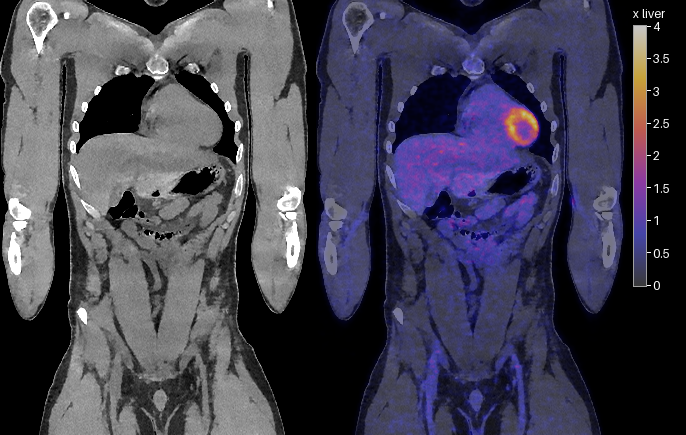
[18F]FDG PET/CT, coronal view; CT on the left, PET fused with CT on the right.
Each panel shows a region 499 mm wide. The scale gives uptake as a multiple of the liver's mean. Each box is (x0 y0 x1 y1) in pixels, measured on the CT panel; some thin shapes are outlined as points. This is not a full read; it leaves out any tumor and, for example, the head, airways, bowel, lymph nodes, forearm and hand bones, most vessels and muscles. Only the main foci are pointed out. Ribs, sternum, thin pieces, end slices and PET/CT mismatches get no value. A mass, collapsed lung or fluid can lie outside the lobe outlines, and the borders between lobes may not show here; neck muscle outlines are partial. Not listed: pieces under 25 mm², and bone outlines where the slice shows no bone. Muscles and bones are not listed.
The plane lies in the front part of the trunk.
The gallbladder is at (109 190 118 203). Liver, (77 132 211 214), here 1.0 times the whole liver's mean. The left lower lobe is at (229 154 235 159). Right lower lobe: (76 141 82 148). The right middle lobe is at (79 89 146 140), mean uptake 0.2 times the liver's. Left upper lobe outline 180,70 187,70 192,74 199,74 205,77 209,81 210,88 223,101 228,118 234,122 233,140 237,146 235,154 225,154 214,149 214,146 222,138 224,122 213,106 187,88 175,76: mean uptake 0.2 times the liver's. Right upper lobe (101 72 153 91): mean uptake 0.2 times the liver's. The stomach is at (149 159 224 198), mean uptake 0.3 times the liver's. The myocardium is at (190 105 221 145), mean uptake 2.7 times the liver's. Left ventricle, (197 114 217 141), mean uptake 1.6 times the liver's. The right ventricle is at (150 85 199 146), mean uptake 0.9 times the liver's. The left external iliac or femoral artery is at (197 355 204 370). Right external iliac or femoral artery: (110 354 119 383). Right femoral vein: (116 366 121 380).